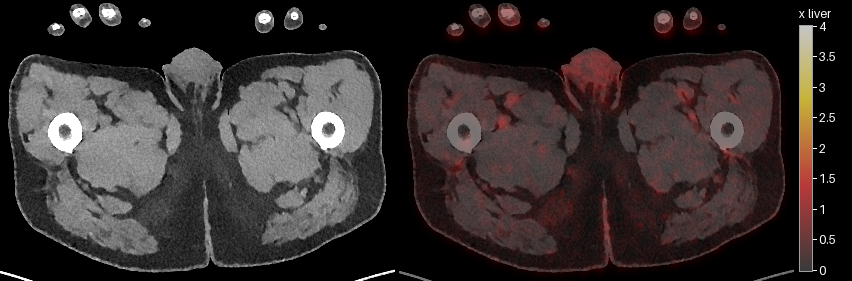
FDG PET/CT, axial view; left: CT; right: fused PET/CT.
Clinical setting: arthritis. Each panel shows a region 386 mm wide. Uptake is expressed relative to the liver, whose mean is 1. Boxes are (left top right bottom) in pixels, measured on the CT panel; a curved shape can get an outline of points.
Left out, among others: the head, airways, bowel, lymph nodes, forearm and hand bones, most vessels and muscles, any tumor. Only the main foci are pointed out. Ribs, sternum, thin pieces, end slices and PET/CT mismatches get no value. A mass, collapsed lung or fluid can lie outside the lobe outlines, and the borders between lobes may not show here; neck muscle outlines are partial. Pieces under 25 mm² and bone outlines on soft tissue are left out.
Level of the upper thighs, below the pelvic bones.
The left gluteus maximus is at (270 174 349 240), about 0.2 x liver. Right gluteus maximus (52 178 151 251): about 0.2 x liver. Left femur (311 110 344 149): about 0.1 x liver. Right femur, (47 111 81 152), about 0.2 x liver.